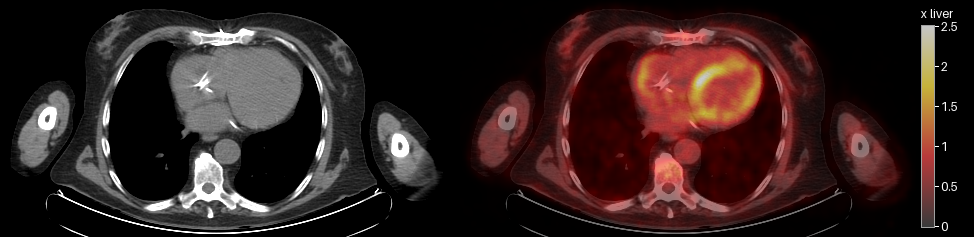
PET/CT with FDG, axial slice; CT on the left, PET fused with CT on the right.
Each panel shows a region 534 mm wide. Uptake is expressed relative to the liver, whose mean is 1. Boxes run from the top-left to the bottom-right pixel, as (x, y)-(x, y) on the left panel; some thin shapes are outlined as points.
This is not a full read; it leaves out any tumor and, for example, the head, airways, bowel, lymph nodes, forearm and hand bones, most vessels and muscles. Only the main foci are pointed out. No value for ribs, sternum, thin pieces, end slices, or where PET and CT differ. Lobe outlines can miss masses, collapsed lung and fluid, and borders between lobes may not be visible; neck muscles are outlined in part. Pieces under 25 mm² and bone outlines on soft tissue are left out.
Chest.
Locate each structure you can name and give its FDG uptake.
Lower lobe of the left lung (235, 128)-(318, 203): about 0.3 x liver. The lower lobe of the right lung is at (111, 105)-(197, 199), about 0.3 x liver. Middle lobe of the right lung (111, 42)-(172, 124): about 0.2 x liver. Upper lobe of the left lung (278, 69)-(321, 133): about 0.2 x liver. Heart muscle, outline (279, 56) (291, 63) (299, 73) (301, 82) (298, 98) (290, 112) (281, 120) (263, 127) (246, 125) (242, 118) (260, 118) (283, 107) (292, 91) (292, 73) (283, 65) (267, 66) (238, 86) (230, 99) (227, 85) (252, 65), about 1.6 x liver. Left atrium (189, 103)-(239, 130): about 0.9 x liver. Right atrium, (172, 56)-(224, 109), about 1.0 x liver. Left ventricle, (231, 66)-(292, 117), about 1.0 x liver. The right ventricle is at (204, 47)-(278, 86), about 0.8 x liver. Aorta, (214, 138)-(240, 163), about 0.7 x liver. The left paraspinal muscles are at (213, 204)-(246, 217). Right paraspinal muscles at (175, 203)-(205, 216). Left humerus (391, 133)-(408, 157): about 0.2 x liver. Right humerus, (38, 107)-(56, 129), about 0.2 x liver. Sternum: (198, 31)-(241, 44). The vertebrae (parts of two levels) are at (181, 154)-(235, 209) and (207, 207)-(212, 217), about 1.0 x liver. Right ribs: (115, 57)-(130, 83) and (103, 104)-(108, 126) and (102, 139)-(108, 157) and (110, 171)-(122, 191) and (145, 200)-(172, 210). Left ribs at (311, 68)-(322, 93) and (322, 107)-(326, 127) and (316, 139)-(323, 159) and (291, 174)-(311, 199) and outline (234, 193) (247, 201) (266, 206) (269, 209) (261, 211) (242, 206) (238, 201) (233, 199) (231, 195).